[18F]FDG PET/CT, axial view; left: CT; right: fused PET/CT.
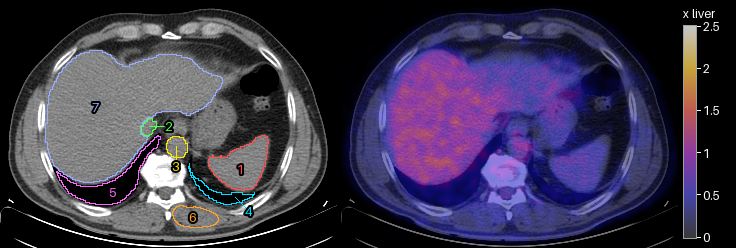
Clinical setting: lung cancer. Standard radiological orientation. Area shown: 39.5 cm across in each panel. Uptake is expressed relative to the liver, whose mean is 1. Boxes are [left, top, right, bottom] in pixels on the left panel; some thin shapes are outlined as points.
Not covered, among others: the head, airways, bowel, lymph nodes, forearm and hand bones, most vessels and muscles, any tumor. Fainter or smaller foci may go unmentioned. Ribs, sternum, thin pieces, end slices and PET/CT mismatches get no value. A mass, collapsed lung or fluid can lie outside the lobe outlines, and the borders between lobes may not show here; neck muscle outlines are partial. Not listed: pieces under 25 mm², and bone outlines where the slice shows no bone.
Level of the lung bases and upper abdomen.
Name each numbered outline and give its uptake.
1: spleen, mean uptake 0.6 times the liver's
2: inferior vena cava
3: aorta, mean uptake 0.8 times the liver's
4: left lower lobe
5: right lower lobe, mean uptake 0.5 times the liver's
6: left deep back muscles, mean uptake 0.3 times the liver's
7: liver, mean uptake on this slice 1.0 times the whole liver's mean
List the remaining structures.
Stomach: [191, 96, 235, 148]; mean uptake 0.6 times the liver's
Right deep back muscles: [117, 206, 162, 227]; mean uptake 0.4 times the liver's
Sternum: [162, 32, 175, 39]
Vertebrae (parts of three levels): [146, 157, 183, 187] and [173, 190, 180, 196] and [147, 196, 184, 208] and [165, 211, 170, 218]
Right ribs: [53, 53, 70, 71] and [38, 104, 43, 131] and [42, 153, 54, 180] and [78, 204, 111, 216]
Left ribs: [261, 49, 281, 68] and [288, 93, 294, 122] and [280, 148, 291, 177] and outline 262,195 268,195 268,197 256,207 240,214 230,213